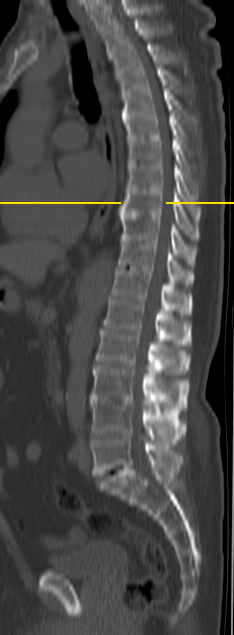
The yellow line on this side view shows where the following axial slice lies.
The line runs through the body of T9.
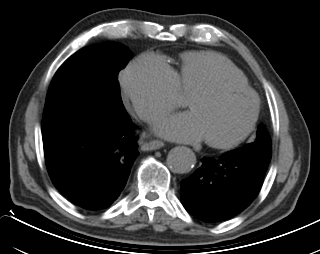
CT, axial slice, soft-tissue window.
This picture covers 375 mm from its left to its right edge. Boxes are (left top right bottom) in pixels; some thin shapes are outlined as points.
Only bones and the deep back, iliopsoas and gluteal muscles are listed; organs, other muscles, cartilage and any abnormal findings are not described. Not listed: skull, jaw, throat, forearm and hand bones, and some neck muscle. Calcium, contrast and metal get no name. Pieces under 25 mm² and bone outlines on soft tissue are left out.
[{"structure": "part of T8", "location": "(148 209 153 218)"}, {"structure": "T9 vertebra", "location": "(124 160 175 216)"}, {"structure": "left 6th rib", "location": "(266 86 278 132)"}, {"structure": "left 7th rib", "location": "(260 168 275 201)"}, {"structure": "left 8th rib", "location": "(211 218 239 232)"}, {"structure": "left 9th rib", "location": "outline 170,192 187,213 190,219 189,221 178,216 168,196"}, {"structure": "right 6th rib", "location": "outline 78,38 81,40 77,48 46,81 53,62 66,47"}, {"structure": "right 7th rib", "location": "(35 127 43 168)"}, {"structure": "right 8th rib", "location": "outline 53,192 72,205 82,218 63,208 52,197 51,193"}, {"structure": "right 9th rib", "location": "(103 199 127 218)"}, {"structure": "sternum", "location": "(157 31 175 39)"}, {"structure": "left deep back muscles", "location": "(155 210 185 230)"}, {"structure": "right deep back muscles", "location": "(115 209 146 224)"}]